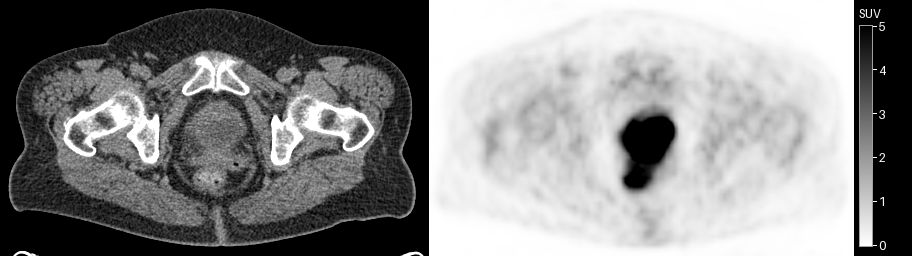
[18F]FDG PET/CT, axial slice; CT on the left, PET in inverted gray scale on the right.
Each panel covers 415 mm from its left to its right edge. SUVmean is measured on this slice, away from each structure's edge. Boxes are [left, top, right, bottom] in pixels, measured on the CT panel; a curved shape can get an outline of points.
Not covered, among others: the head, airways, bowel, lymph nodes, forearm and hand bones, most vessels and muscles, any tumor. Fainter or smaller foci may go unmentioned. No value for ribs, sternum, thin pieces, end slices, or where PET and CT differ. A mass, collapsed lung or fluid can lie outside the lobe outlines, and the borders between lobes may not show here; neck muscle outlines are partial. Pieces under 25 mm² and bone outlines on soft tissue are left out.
Pelvic level.
Anatomy and uptake:
Urinary bladder: [191, 105, 246, 147]; peak over SUV 5, where the scale ends
Left femoral artery: [289, 68, 299, 76]
Right femoral artery: [129, 64, 139, 73]
Left femoral vein: [277, 68, 290, 81]
Right femoral vein: [139, 65, 150, 76]
Left gluteus maximus: [233, 154, 361, 223]; SUVmean about 0.7
Right gluteus maximus: [62, 156, 199, 224]; SUVmean about 0.7
Left iliopsoas: [303, 71, 336, 101]; SUVmean about 1.0
Right iliopsoas: [97, 68, 128, 93]; SUVmean about 0.8
Left acetabulum and ischium: [271, 116, 302, 164]; SUVmean about 1.4
Left pubic bone: [217, 59, 248, 95]; SUVmean about 1.8
Right acetabulum and ischium: [128, 114, 158, 163]; SUVmean about 1.2
Right pubic bone: [182, 56, 215, 95]; SUVmean about 1.7
Left femur: [288, 94, 373, 151]; SUVmean about 1.1
Right femur: [63, 90, 143, 156]; SUVmean about 1.2
On PET there is increased uptake at [192, 115, 245, 187], in or next to the urinary bladder (peak over SUV 5, where the scale ends).